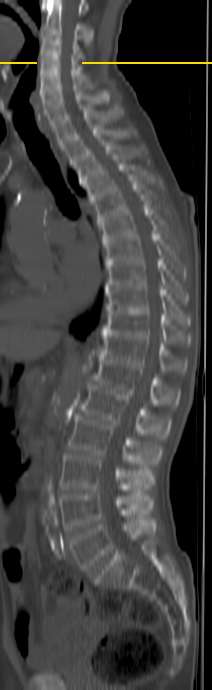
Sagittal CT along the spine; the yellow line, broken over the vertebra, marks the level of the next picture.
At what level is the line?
Level: C4.
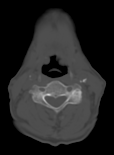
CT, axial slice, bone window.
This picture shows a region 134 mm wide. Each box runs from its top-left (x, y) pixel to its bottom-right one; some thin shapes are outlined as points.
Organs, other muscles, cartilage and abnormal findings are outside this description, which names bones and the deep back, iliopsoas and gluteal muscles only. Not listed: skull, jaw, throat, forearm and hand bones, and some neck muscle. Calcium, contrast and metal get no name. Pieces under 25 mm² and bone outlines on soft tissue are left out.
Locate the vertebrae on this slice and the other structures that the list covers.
Structures:
C4 vertebra: (30, 81) to (80, 112)